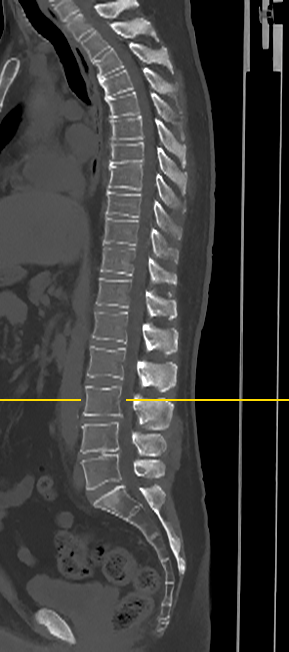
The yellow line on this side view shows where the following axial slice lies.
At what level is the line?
The slice is at L3.
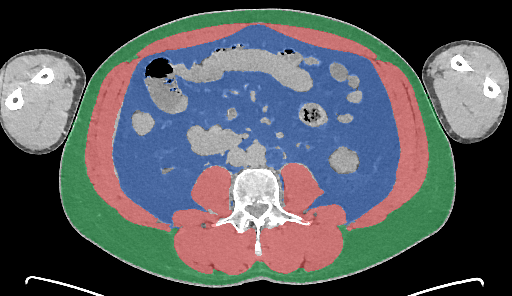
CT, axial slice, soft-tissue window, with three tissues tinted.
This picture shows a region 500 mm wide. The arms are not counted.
Body composition at L3:
Red: skeletal muscle, 220 cm²
Blue: visceral fat, 282 cm²
Green: subcutaneous fat, 193 cm²